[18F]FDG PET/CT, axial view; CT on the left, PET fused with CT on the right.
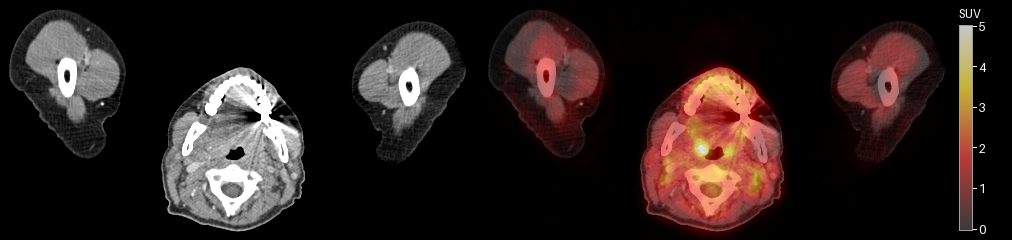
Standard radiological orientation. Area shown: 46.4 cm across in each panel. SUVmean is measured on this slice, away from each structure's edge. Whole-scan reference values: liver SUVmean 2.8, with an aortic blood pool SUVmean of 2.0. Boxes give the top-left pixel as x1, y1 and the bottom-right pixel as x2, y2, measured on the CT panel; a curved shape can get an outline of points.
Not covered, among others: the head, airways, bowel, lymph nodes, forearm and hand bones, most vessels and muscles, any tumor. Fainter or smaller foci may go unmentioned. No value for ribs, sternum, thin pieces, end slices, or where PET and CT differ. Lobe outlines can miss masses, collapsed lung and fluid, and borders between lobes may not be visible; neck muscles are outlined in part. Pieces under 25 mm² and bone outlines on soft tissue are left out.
Level of the upper cervical spine.
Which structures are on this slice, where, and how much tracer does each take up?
Left humerus x1=399 y1=67 x2=418 y2=106: SUVmean about 0.9. Right humerus, x1=58 y1=57 x2=76 y2=97, SUVmean about 1.5. Cervical vertebra outline 232,164 244,172 256,172 260,179 254,184 253,192 234,209 233,214 227,216 223,201 210,188 207,172 222,170: SUVmean about 2.9.
Focal uptake at the level of the upper neck, near the midline, in front of the spine, at x1=217 y1=142 x2=227 y2=154: peak over SUV 5, where the scale ends.